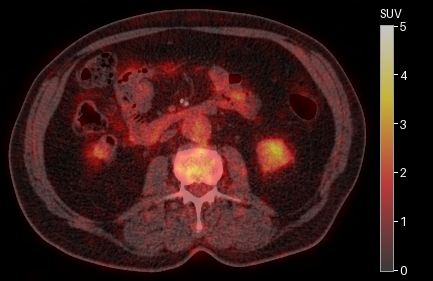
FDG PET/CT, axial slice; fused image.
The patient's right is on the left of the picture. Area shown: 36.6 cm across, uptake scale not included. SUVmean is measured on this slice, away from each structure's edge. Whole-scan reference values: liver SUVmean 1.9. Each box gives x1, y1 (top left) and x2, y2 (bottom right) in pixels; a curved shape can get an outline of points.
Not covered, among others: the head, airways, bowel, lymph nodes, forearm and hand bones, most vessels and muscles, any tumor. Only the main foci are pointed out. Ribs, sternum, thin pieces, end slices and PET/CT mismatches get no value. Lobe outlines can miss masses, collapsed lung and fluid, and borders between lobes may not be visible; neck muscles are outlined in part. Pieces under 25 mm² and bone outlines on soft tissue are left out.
Abdomen.
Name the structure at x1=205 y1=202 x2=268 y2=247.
Left deep back muscles, SUVmean about 0.7.
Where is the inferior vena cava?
At x1=161 y1=130 x2=175 y2=140.
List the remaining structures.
Right deep back muscles: x1=127 y1=204 x2=194 y2=251; SUVmean about 0.6
Right psoas: x1=145 y1=156 x2=167 y2=194; SUVmean about 0.6
Left psoas: x1=225 y1=148 x2=247 y2=191; SUVmean about 1.0
Vertebra: x1=173 y1=148 x2=221 y2=184 and outline 181,188 195,198 201,198 212,190 231,198 215,195 212,200 202,201 198,215 200,219 200,229 198,229 195,202 184,201 181,195 167,198 180,192; SUVmean about 2.4
Left kidney: x1=256 y1=139 x2=291 y2=170; SUVmean about 2.7, above the liver
Aorta: x1=182 y1=116 x2=211 y2=141; SUVmean about 1.9, similar to the liver